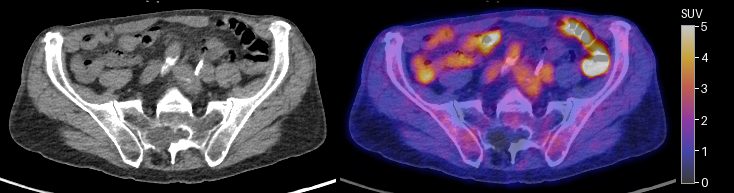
18F-FDG PET/CT, axial view; left: CT; right: fused PET/CT.
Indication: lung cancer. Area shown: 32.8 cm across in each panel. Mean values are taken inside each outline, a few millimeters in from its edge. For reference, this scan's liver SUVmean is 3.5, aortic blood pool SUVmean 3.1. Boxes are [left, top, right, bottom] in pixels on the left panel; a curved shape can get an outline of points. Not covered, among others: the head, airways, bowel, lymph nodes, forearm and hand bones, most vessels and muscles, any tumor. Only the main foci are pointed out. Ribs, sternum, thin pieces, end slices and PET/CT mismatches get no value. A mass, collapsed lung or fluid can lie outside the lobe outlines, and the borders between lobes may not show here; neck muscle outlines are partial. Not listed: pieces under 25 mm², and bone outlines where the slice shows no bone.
Pelvic level.
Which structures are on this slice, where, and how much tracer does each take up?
Structures:
Left iliac artery: [196, 62, 213, 82]; SUVmean about 3.2, similar to the liver
Right iliac artery: [165, 43, 179, 65]
Left iliac vein: [173, 65, 202, 93]; SUVmean about 3.0, similar to the liver
Right iliac vein: [140, 62, 157, 83]
Left deep back muscles: [178, 152, 200, 169]; SUVmean about 1.2
Right deep back muscles: [146, 153, 166, 168]; SUVmean about 0.8
Left gluteus maximus: [228, 125, 280, 162]; SUVmean about 1.3
Right gluteus maximus: outline 62,128 107,146 117,161 111,162 68,144 58,134; SUVmean about 1.2
Left gluteus medius: outline 298,53 308,59 310,74 297,102 251,136 238,140 252,116 286,85; SUVmean about 1.3
Right gluteus medius: outline 32,73 38,73 76,111 97,124 107,140 95,138 42,112 29,92 28,80; SUVmean about 1.2
Left psoas: [214, 64, 240, 85]; SUVmean about 1.1
Left iliacus: outline 273,57 273,69 264,87 250,96 236,94 236,89 261,77 270,66; SUVmean about 1.0
Right iliopsoas: [71, 69, 129, 102]; SUVmean about 1.2
Left ilium: outline 277,21 289,25 287,69 273,90 252,110 223,159 211,166 205,152 215,133 228,120 232,100 254,96 273,72 277,51 270,26; SUVmean about 1.8
Right ilium: outline 48,33 61,35 61,69 70,87 89,103 111,102 119,121 135,137 141,148 141,159 136,167 123,160 115,143 98,122 50,78 44,41; SUVmean about 1.8
Sacrum: [115, 89, 230, 161]; SUVmean about 1.4
Further areas of uptake in the abdomen or pelvis: [243, 51, 267, 75], [227, 25, 247, 40] and [147, 34, 157, 43]; brightest of these: peak over SUV 5, where the scale ends.